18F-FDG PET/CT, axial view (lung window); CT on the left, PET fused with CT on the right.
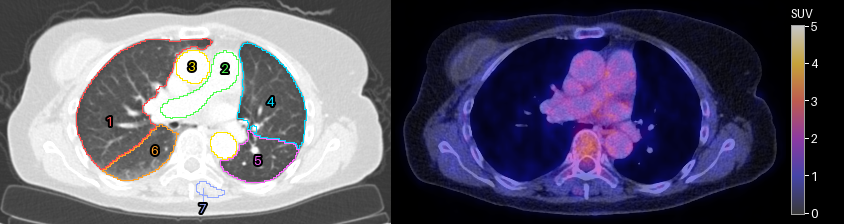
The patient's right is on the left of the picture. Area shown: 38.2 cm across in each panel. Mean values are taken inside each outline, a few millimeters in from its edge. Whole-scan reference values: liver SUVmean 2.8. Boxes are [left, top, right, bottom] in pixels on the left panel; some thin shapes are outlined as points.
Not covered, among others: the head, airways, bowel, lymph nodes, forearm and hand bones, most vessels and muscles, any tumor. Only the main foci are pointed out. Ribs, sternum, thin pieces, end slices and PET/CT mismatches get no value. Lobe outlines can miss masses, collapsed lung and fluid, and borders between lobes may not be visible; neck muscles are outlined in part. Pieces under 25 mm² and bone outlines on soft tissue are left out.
The slice passes through the chest.
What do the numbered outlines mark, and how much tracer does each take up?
1: upper lobe of the right lung, mean SUV 0.5, well below the liver
2: pulmonary artery, mean SUV 1.7, below the liver
3: aorta, mean SUV 1.7, below the liver
4: upper lobe of the left lung, mean SUV 0.4, well below the liver
5: lower lobe of the left lung, mean SUV 0.5, well below the liver
6: lower lobe of the right lung, mean SUV 0.6, well below the liver
7: left paraspinal muscles, mean SUV 0.8
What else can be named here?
Right paraspinal muscles: [156, 180, 187, 195]; mean SUV 1.1
Left scapula: [291, 139, 339, 181]
Right scapula: [44, 141, 98, 185]
Sternum: [180, 27, 207, 38]
Vertebrae (parts of two levels): [160, 130, 222, 186] and [190, 183, 193, 199]; mean SUV 2.4
Right ribs: [86, 49, 118, 80] and [68, 99, 78, 114] and [68, 126, 76, 140] and [76, 147, 87, 168] and [170, 154, 176, 164] and [100, 176, 130, 189]
Left ribs: [271, 49, 298, 78] and [305, 101, 313, 115] and [305, 127, 312, 143] and [207, 156, 216, 168] and [287, 161, 298, 177] and [243, 183, 273, 192]